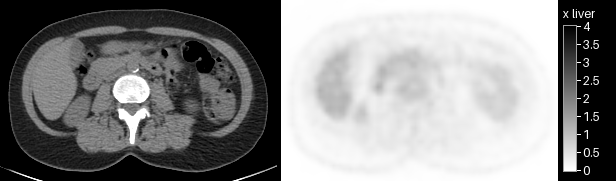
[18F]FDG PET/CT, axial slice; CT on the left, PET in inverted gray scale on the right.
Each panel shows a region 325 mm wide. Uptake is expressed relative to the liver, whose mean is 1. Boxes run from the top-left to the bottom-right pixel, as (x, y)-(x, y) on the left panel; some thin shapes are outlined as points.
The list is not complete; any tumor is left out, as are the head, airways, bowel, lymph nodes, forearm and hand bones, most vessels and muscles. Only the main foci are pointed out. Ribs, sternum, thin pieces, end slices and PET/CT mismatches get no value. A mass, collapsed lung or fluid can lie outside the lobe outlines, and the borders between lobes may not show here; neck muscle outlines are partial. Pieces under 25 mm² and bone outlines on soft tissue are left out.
Abdomen.
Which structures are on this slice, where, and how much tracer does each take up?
The gallbladder is at (70, 41)-(83, 66), mean uptake 0.5 times the liver's. Left kidney: (187, 100)-(196, 109). The right kidney is at (65, 95)-(89, 125). Liver, (33, 40)-(77, 119) and (103, 41)-(116, 46), here 1.0 times the whole liver's mean. Stomach: (105, 40)-(152, 53). Aorta: (126, 60)-(138, 72). The left deep back muscles are at (138, 117)-(187, 151), mean uptake 0.3 times the liver's. Right deep back muscles (79, 119)-(128, 150): mean uptake 0.3 times the liver's. The left psoas is at (151, 83)-(171, 109), mean uptake 0.3 times the liver's. The right psoas is at (93, 84)-(110, 110), mean uptake 0.4 times the liver's. Vertebra (113, 76)-(148, 102) and outline (120, 111) (130, 116) (139, 111) (144, 112) (144, 116) (137, 122) (132, 143) (130, 142) (129, 126) (124, 118) (120, 118): mean uptake 0.8 times the liver's.